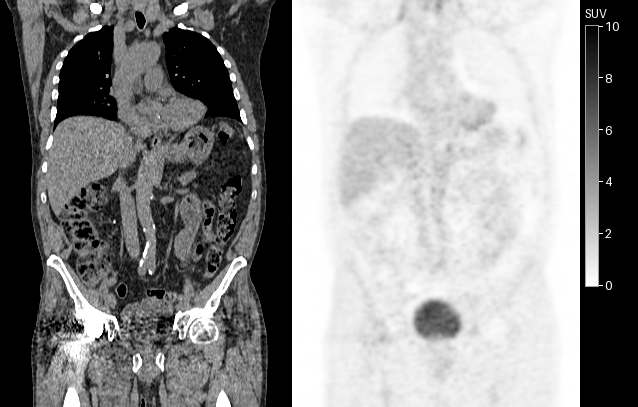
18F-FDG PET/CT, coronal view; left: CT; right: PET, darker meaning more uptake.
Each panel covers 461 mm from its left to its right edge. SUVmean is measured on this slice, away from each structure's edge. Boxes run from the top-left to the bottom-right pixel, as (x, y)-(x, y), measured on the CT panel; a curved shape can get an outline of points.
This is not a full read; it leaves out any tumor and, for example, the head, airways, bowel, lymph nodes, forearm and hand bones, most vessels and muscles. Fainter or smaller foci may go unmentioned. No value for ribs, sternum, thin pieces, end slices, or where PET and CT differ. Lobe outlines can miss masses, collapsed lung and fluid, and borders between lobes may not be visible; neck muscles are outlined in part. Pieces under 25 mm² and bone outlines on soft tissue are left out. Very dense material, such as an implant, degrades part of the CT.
The plane lies in the middle of the trunk.
On this slice:
Left adrenal: (164, 180)-(169, 190)
Bladder: (121, 313)-(168, 340); SUV up to 7.4 here
Liver: (46, 116)-(130, 215) and (133, 143)-(141, 151); mean SUV 2.1
Lower lobe of the left lung: (237, 118)-(240, 121)
Lower lobe of the right lung: outline (56, 114) (76, 115) (68, 115) (64, 119) (58, 121) (55, 127) (53, 127) (54, 120) (56, 119) and (93, 113)-(114, 117)
Middle lobe of the right lung: (57, 90)-(116, 115); mean SUV 0.5, well below the liver
Upper lobe of the left lung: (164, 28)-(239, 117); mean SUV 0.4, well below the liver
Upper lobe of the right lung: (58, 26)-(112, 98); mean SUV 0.4, well below the liver
Pancreas: (179, 169)-(197, 185); mean SUV 1.4, below the liver
Stomach with its contents: (164, 128)-(213, 164); mean SUV 1.5, below the liver
Left lobe of the thyroid: (145, 4)-(155, 22); mean SUV 1.6, below the liver
Heart muscle: outline (178, 96) (198, 99) (203, 105) (201, 119) (192, 127) (181, 132) (175, 132) (166, 126) (172, 126) (173, 128) (184, 126) (194, 117) (197, 109) (191, 102) (186, 100) (173, 100); mean SUV 2.2, similar to the liver
Left atrium: (161, 103)-(169, 117)
Right atrium: (117, 103)-(156, 130); mean SUV 1.5, below the liver
Left ventricle: (161, 101)-(196, 127); mean SUV 1.9, similar to the liver
Aorta: (135, 150)-(158, 258) and (123, 43)-(158, 80) and (138, 103)-(153, 113); mean SUV 1.8, similar to the liver
Left common iliac artery: (147, 257)-(155, 273); mean SUV 1.9, similar to the liver
Left iliac artery: (178, 294)-(183, 301)
Right common iliac artery: (138, 259)-(146, 275); mean SUV 1.7, below the liver
Right iliac artery: (107, 276)-(116, 284)
Left iliac vein: (176, 302)-(182, 308)
Right iliac vein: (108, 293)-(116, 307); mean SUV 1.2, below the liver
IVC: (118, 176)-(139, 258) and (118, 141)-(133, 168) and (131, 128)-(150, 138); mean SUV 1.7, below the liver
Pulmonary artery: (142, 68)-(161, 91); mean SUV 1.4, below the liver
Left gluteus medius: (239, 291)-(250, 308)
Right gluteus medius: (44, 281)-(55, 314); mean SUV 0.9
Left gluteus minimus: (223, 276)-(241, 312); mean SUV 0.7
Right gluteus minimus: (52, 270)-(67, 312); mean SUV 0.8
Left iliopsoas muscle: outline (225, 266) (228, 267) (224, 280) (208, 296) (205, 303) (197, 307) (185, 307) (185, 281) (191, 283) (194, 291) (200, 291) and (207, 336)-(224, 363); mean SUV 0.8
Right iliopsoas muscle: (70, 270)-(107, 310); mean SUV 0.8
Left iliac bone and acetabulum: outline (240, 255) (245, 259) (245, 263) (231, 276) (224, 292) (219, 296) (215, 310) (211, 314) (201, 314) (193, 318) (191, 325) (184, 332) (184, 337) (179, 338) (173, 329) (176, 313) (192, 308) (203, 308) (211, 294) (225, 280) (232, 261); mean SUV 1.1
Left pubis: (156, 353)-(163, 370); mean SUV 1.4
Right pelvic bone: outline (49, 255) (57, 255) (61, 259) (76, 288) (90, 306) (112, 315) (116, 319) (117, 331) (111, 340) (109, 340) (104, 331) (98, 337) (93, 337) (91, 334) (96, 329) (95, 324) (93, 323) (91, 327) (84, 327) (81, 319) (77, 318) (75, 302) (68, 292) (65, 281) (60, 272) (47, 263); mean SUV 1.1
Right pubis: (132, 353)-(141, 372); mean SUV 1.2
Left clavicle: (174, 2)-(186, 14); mean SUV 0.8
Right clavicle: (90, 2)-(100, 14); mean SUV 0.8
Left femur: (189, 319)-(217, 344) and (215, 388)-(229, 406); mean SUV 0.5
Right femur: (63, 386)-(79, 406) and (84, 321)-(93, 333); mean SUV 0.8
Right ribs: (88, 26)-(100, 31) and (74, 36)-(81, 42) and (61, 51)-(67, 57) and (56, 62)-(61, 68) and (52, 77)-(58, 83) and (52, 90)-(57, 98) and (51, 107)-(55, 121) and (46, 137)-(51, 147) and (42, 161)-(46, 170) and (41, 193)-(45, 202)
Left ribs: (178, 24)-(190, 29) and (202, 32)-(208, 38) and (217, 47)-(224, 53) and (225, 60)-(230, 67) and (230, 73)-(235, 82) and (234, 88)-(238, 98) and (239, 109)-(245, 123) and (248, 137)-(252, 147) and (253, 163)-(255, 172) and (251, 189)-(255, 198)
On PET there is increased uptake at (122, 300)-(167, 337), in or next to the bladder (SUV up to 7.6 here).
There is a focus of increased uptake in the lower neck, near the midline, next to the left lobe of the thyroid (SUV up to 4.3 here), at (143, 0)-(149, 10). There is a focus of increased uptake in the lower neck or upper chest, right of the midline (SUV up to 3.0 here), at (107, 15)-(110, 20).